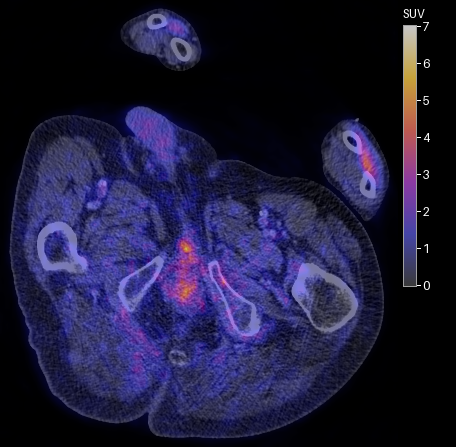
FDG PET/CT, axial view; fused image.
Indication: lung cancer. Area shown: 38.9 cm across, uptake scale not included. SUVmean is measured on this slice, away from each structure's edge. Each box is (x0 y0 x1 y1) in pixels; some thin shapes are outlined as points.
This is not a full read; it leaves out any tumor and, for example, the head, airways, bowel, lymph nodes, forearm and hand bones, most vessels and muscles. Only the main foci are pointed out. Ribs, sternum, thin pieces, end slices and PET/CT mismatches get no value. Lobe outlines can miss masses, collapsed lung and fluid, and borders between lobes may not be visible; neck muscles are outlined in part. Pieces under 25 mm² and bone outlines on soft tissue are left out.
The slice passes through the pelvis.
The left gluteus maximus is at (181 334 332 416), SUVmean about 0.8. The right gluteus maximus is at (54 293 152 395), SUVmean about 1.1. Left iliopsoas: (290 257 300 272). Left hip bone, (208 260 260 336), SUVmean about 1.4. The right hip bone is at (117 256 164 310), SUVmean about 1.2. The coccyx or lowest sacrum is at (170 350 187 365). Left femur (291 263 357 332): SUVmean about 0.7. Right femur, (37 222 79 271), SUVmean about 0.9.